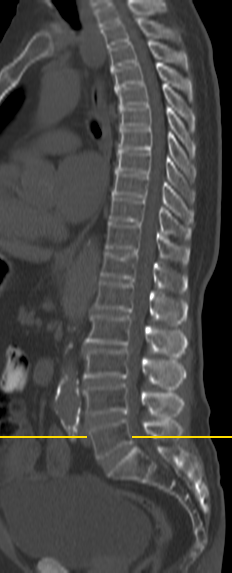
The yellow line on this side view shows where the following axial slice lies.
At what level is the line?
The slice is at L5.
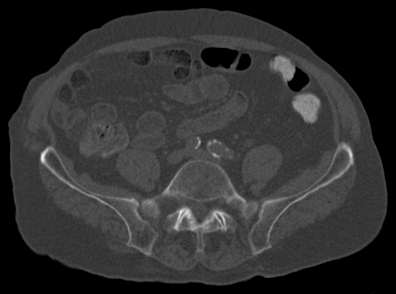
CT, axial slice, bone window.
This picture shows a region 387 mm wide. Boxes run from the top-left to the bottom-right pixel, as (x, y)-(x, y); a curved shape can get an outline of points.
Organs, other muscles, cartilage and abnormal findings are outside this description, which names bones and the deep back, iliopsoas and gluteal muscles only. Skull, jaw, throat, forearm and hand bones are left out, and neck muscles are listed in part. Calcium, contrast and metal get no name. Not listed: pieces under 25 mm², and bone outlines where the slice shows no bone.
On this slice:
L5 vertebra: (161, 159)-(245, 205) and outline (186, 210) (190, 210) (197, 224) (214, 212) (225, 227) (202, 233) (202, 251) (197, 251) (196, 232) (175, 229)
Left ilium: outline (341, 141) (347, 142) (353, 153) (353, 163) (347, 171) (292, 203) (271, 227) (268, 235) (270, 248) (252, 254) (248, 236) (260, 217) (261, 204) (266, 199) (294, 195) (311, 186) (328, 171)
Right ilium: outline (47, 146) (53, 146) (68, 172) (87, 189) (103, 195) (136, 199) (137, 214) (157, 235) (151, 255) (128, 245) (128, 227) (114, 209) (71, 188) (41, 163) (41, 152)
Sacrum: (141, 198)-(160, 217) and (240, 201)-(257, 218)
Left deep back muscles: (209, 235)-(245, 268)
Right deep back muscles: (158, 232)-(193, 268)
Right gluteus maximus: (101, 239)-(127, 254)
Left gluteus medius: outline (349, 172) (353, 173) (353, 183) (347, 197) (336, 209) (290, 237) (275, 237) (275, 227) (283, 216)
Right gluteus medius: outline (41, 170) (77, 195) (110, 210) (125, 227) (123, 234) (111, 234) (61, 208) (44, 189)
Left psoas: (241, 146)-(279, 185)
Left iliacus: outline (329, 147) (333, 147) (333, 154) (324, 174) (304, 188) (271, 194) (272, 190) (311, 166)
Right psoas: (118, 149)-(157, 185)
Right iliacus: (80, 176)-(125, 194)